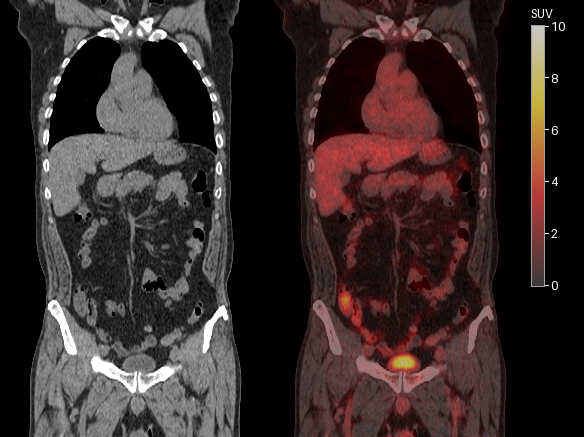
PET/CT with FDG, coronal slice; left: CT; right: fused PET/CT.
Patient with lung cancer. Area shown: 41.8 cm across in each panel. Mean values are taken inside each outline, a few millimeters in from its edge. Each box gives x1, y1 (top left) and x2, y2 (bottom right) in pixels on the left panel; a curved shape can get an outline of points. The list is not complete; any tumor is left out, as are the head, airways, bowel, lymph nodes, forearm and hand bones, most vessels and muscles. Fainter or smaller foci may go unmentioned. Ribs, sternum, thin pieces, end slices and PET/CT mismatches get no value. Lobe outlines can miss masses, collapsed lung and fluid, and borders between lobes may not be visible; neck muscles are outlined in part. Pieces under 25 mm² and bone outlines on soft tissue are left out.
The plane lies in the middle of the trunk.
Anatomy and uptake:
Bladder: x1=122 y1=353 x2=154 y2=372; SUV up to 8.3 here
Gallbladder: x1=76 y1=169 x2=84 y2=185; mean SUV 1.3, below the liver
Liver: x1=48 y1=133 x2=168 y2=215; mean SUV 2.7
Lower lobe of the left lung: x1=179 y1=133 x2=215 y2=151
Lower lobe of the right lung: outline 80,126 96,126 102,130 87,130 86,132 66,134 48,147 50,133 79,128
Middle lobe of the right lung: x1=50 y1=86 x2=102 y2=132; mean SUV 0.5, well below the liver
Upper lobe of the left lung: x1=142 y1=41 x2=212 y2=136; mean SUV 0.5, well below the liver
Upper lobe of the right lung: x1=59 y1=38 x2=118 y2=89; mean SUV 0.6, well below the liver
Pancreas: x1=115 y1=171 x2=155 y2=198; mean SUV 1.9, below the liver
Stomach with its contents: x1=154 y1=143 x2=185 y2=164 and x1=99 y1=174 x2=119 y2=194; mean SUV 2.1, below the liver
Heart muscle: outline 142,98 161,99 167,105 173,114 174,120 173,132 169,136 165,138 148,138 135,130 130,117 131,113 135,114 141,127 150,133 160,135 169,128 169,118 162,107 159,104 142,106; mean SUV 1.8, below the liver
Right atrium: x1=95 y1=86 x2=122 y2=130; mean SUV 2.0, below the liver
Left ventricle: x1=132 y1=103 x2=168 y2=134; mean SUV 2.1, below the liver
Right ventricle: x1=119 y1=113 x2=138 y2=136; mean SUV 1.7, below the liver
Aorta: x1=111 y1=53 x2=136 y2=108; mean SUV 2.2, below the liver
Left external iliac artery: x1=172 y1=343 x2=177 y2=350
Right external iliac artery: x1=98 y1=343 x2=102 y2=348
Left external iliac or femoral vein: x1=169 y1=349 x2=176 y2=361
Right external iliac or femoral vein: x1=101 y1=345 x2=108 y2=355
Pulmonary trunk: x1=133 y1=69 x2=151 y2=97; mean SUV 2.3, similar to the liver
Left gluteus medius: x1=218 y1=338 x2=227 y2=353
Right gluteus medius: x1=46 y1=332 x2=49 y2=337
Left gluteus minimus: x1=211 y1=324 x2=221 y2=353; mean SUV 0.8
Right gluteus minimus: x1=51 y1=317 x2=60 y2=350; mean SUV 0.7
Left iliopsoas muscle: x1=178 y1=321 x2=208 y2=391; mean SUV 0.8
Right iliopsoas muscle: x1=66 y1=315 x2=96 y2=365 and x1=62 y1=375 x2=83 y2=398; mean SUV 0.7
Left pubis: x1=138 y1=364 x2=180 y2=393; mean SUV 1.8
Left iliac bone: outline 219,306 225,308 227,316 226,318 218,316 212,324 208,346 206,352 203,352 205,328; mean SUV 1.0
Right pelvic bone: outline 95,354 104,362 110,362 125,373 133,373 135,375 134,391 131,393 127,386 116,378 111,378 99,370 95,372 90,365 90,358; mean SUV 1.6
Right iliac bone: outline 50,300 56,300 61,308 68,331 75,345 75,353 66,352 61,326 48,308; mean SUV 1.1
Left clavicle: x1=139 y1=19 x2=152 y2=33; mean SUV 0.9
Right clavicle: x1=111 y1=15 x2=127 y2=33; mean SUV 1.2
Sternum: x1=137 y1=28 x2=142 y2=35 and x1=128 y1=32 x2=130 y2=35
Right ribs: x1=97 y1=30 x2=110 y2=37 and x1=76 y1=39 x2=85 y2=48 and x1=62 y1=58 x2=68 y2=67 and x1=54 y1=77 x2=60 y2=85 and x1=50 y1=94 x2=54 y2=100 and x1=45 y1=109 x2=51 y2=117 and x1=43 y1=129 x2=49 y2=143 and x1=43 y1=159 x2=47 y2=170 and x1=45 y1=188 x2=49 y2=198
Left ribs: x1=158 y1=30 x2=165 y2=38 and x1=178 y1=43 x2=185 y2=52 and x1=193 y1=60 x2=200 y2=68 and x1=203 y1=79 x2=209 y2=85 and x1=209 y1=94 x2=215 y2=100 and x1=213 y1=111 x2=218 y2=123 and x1=216 y1=133 x2=221 y2=147 and x1=216 y1=161 x2=220 y2=173 and x1=215 y1=188 x2=220 y2=198
There is increased uptake outside the named organs at x1=76 y1=294 x2=84 y2=308 (SUV up to 5.9 here).